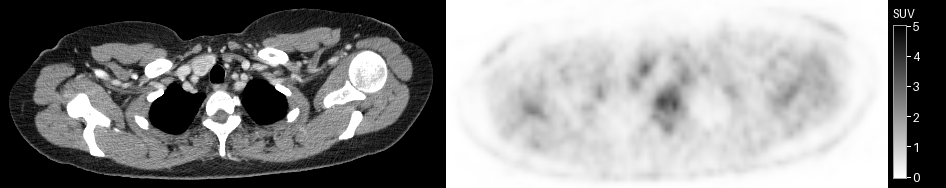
18F-FDG PET/CT, axial view; left: CT; right: PET, darker meaning more uptake.
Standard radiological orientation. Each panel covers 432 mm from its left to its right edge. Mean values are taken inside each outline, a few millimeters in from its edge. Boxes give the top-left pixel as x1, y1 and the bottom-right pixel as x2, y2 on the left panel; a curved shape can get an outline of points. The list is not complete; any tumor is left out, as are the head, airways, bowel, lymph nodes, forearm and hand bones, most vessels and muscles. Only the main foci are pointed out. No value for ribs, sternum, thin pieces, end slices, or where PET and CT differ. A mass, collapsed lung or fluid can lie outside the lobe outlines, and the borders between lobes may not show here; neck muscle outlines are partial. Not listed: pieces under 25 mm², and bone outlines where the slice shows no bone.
Lower neck and top of the chest.
The left upper lobe is at x1=243 y1=80 x2=288 y2=123, SUVmean about 0.4. The right upper lobe is at x1=149 y1=83 x2=205 y2=134, SUVmean about 0.5. Right thyroid lobe x1=192 y1=55 x2=213 y2=75: SUVmean about 2.1. The left deep back muscles are at x1=227 y1=131 x2=254 y2=153, SUVmean about 0.7. The right deep back muscles are at x1=190 y1=131 x2=217 y2=151, SUVmean about 0.7. Left clavicle, x1=256 y1=48 x2=287 y2=63, SUVmean about 1.0. Right clavicle, x1=145 y1=58 x2=173 y2=77, SUVmean about 1.2. Left humerus x1=348 y1=51 x2=386 y2=93: SUVmean about 1.5. Left scapula x1=324 y1=79 x2=367 y2=107 and x1=340 y1=110 x2=362 y2=138: SUVmean about 1.7. Right scapula, x1=67 y1=93 x2=110 y2=155, SUVmean about 1.7. The vertebra is at x1=206 y1=92 x2=234 y2=114 and outline 230,117 239,117 240,120 226,135 223,144 225,154 221,156 218,135 207,128 204,121 212,121 223,126, SUVmean about 3.0. The right ribs are at x1=147 y1=89 x2=163 y2=100 and x1=135 y1=115 x2=145 y2=127. The left ribs are at x1=276 y1=84 x2=291 y2=94 and x1=289 y1=107 x2=299 y2=120.